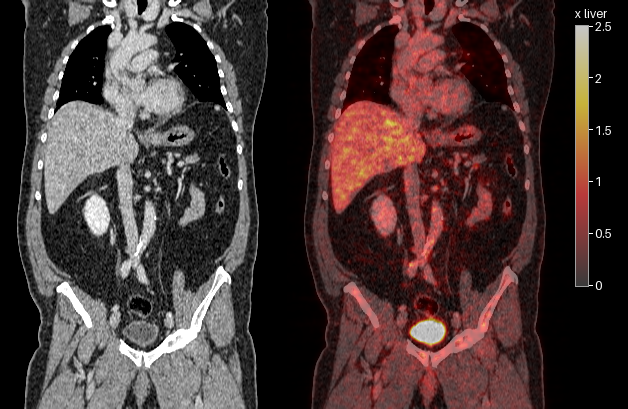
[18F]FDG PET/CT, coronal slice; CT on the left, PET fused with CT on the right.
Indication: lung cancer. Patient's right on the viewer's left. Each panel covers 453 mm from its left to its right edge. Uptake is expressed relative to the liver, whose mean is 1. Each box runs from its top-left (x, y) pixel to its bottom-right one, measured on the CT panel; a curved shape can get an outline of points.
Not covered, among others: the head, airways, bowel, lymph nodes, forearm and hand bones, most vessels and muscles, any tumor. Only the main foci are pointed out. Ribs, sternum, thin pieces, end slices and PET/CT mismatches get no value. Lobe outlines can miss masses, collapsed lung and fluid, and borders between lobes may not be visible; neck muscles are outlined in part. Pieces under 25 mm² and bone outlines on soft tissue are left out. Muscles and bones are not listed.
The plane lies in the middle of the trunk.
Urinary bladder, (123, 321) to (157, 346), peak over 2.5 x liver, where the scale ends. The right kidney is at (83, 191) to (109, 235). Liver, (43, 101) to (120, 213) and (124, 133) to (137, 160), mean uptake on this slice 1.0 times the whole liver's mean. Left lower lobe: (206, 99) to (226, 108). Right lower lobe: (88, 101) to (100, 104) and (56, 105) to (61, 110). Right middle lobe (57, 71) to (101, 104): mean uptake 0.2 times the liver's. Left upper lobe (165, 23) to (222, 100): mean uptake 0.2 times the liver's. Right upper lobe, (63, 26) to (110, 74), mean uptake 0.1 times the liver's. The pancreas is at (184, 154) to (198, 162), mean uptake 0.3 times the liver's. Stomach, (147, 126) to (193, 145), mean uptake 0.6 times the liver's. The left thyroid lobe is at (141, 0) to (158, 20), mean uptake 0.3 times the liver's. Right thyroid lobe, (125, 0) to (137, 16), mean uptake 0.5 times the liver's. The myocardium is at (151, 77) to (183, 117), mean uptake 0.4 times the liver's. Left atrium, (128, 83) to (156, 108), mean uptake 0.6 times the liver's. The right atrium is at (102, 81) to (132, 110), mean uptake 0.5 times the liver's. Left ventricle, (151, 84) to (172, 110), mean uptake 0.6 times the liver's. The aorta is at (111, 34) to (156, 68) and (139, 199) to (155, 247) and (116, 73) to (130, 83) and (132, 81) to (138, 85), mean uptake 0.6 times the liver's. Left iliac artery at (137, 265) to (148, 284). Left external iliac artery: (165, 311) to (171, 316). Right iliac artery (121, 259) to (131, 277) and (112, 304) to (118, 310): mean uptake 0.8 times the liver's. The left external iliac vein is at (163, 315) to (173, 327), mean uptake 0.4 times the liver's. Left common iliac vein at (134, 261) to (136, 267). Right iliac vein (110, 311) to (120, 327): mean uptake 0.4 times the liver's. Inferior vena cava (115, 109) to (137, 254): mean uptake 0.5 times the liver's. Portal and splenic vein: (177, 161) to (183, 166). Pulmonary artery (127, 51) to (156, 70): mean uptake 0.6 times the liver's.